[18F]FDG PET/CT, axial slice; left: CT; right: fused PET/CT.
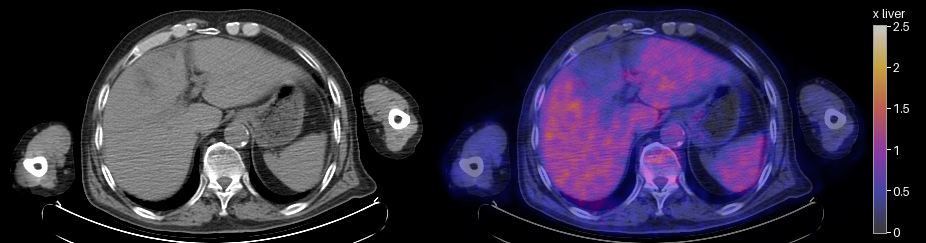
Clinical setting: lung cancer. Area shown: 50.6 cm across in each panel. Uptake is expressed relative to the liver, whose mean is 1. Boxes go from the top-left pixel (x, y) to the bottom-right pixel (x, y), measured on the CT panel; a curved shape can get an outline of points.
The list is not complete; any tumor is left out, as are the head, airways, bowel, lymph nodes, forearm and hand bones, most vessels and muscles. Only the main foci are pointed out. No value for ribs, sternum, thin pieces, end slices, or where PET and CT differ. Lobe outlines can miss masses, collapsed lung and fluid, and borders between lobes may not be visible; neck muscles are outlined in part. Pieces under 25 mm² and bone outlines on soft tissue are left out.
Level of the lung bases and upper abdomen.
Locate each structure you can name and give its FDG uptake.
On this slice:
Gallbladder: (142, 83) to (147, 88)
Liver: (104, 38) to (298, 198); mean uptake on this slice 1.0 times the whole liver's mean
Left lower lobe: outline (251, 167) (263, 186) (278, 196) (293, 196) (300, 193) (305, 195) (287, 202) (269, 200) (254, 186) (250, 177)
Right lower lobe: outline (198, 152) (198, 183) (188, 200) (171, 209) (158, 210) (146, 206) (150, 202) (159, 201) (155, 205) (158, 208) (163, 207) (168, 198) (185, 186) (194, 169) and (132, 198) to (143, 204)
Spleen: (263, 133) to (325, 191); mean uptake 0.8 times the liver's
Stomach: (237, 82) to (304, 147); mean uptake 0.3 times the liver's
Aorta: (224, 121) to (249, 146); mean uptake 0.8 times the liver's
Inferior vena cava: (194, 124) to (203, 132)
Portal and splenic vein: (191, 82) to (200, 97)
Left deep back muscles: (230, 198) to (269, 218); mean uptake 0.3 times the liver's
Right deep back muscles: (180, 197) to (217, 222); mean uptake 0.4 times the liver's
Left humerus: (389, 108) to (409, 128); mean uptake 0.3 times the liver's
Right humerus: (24, 156) to (47, 176); mean uptake 0.2 times the liver's
Sternum: (206, 28) to (218, 33)
Vertebrae (parts of two levels): (204, 143) to (243, 190) and (215, 190) to (234, 213); mean uptake 0.8 times the liver's
Right ribs: (99, 86) to (108, 109) and (95, 127) to (101, 149) and (102, 166) to (114, 189) and (189, 176) to (206, 203) and (135, 208) to (161, 219)
Left ribs: (300, 51) to (319, 69) and (328, 81) to (339, 106) and (334, 121) to (339, 143) and (321, 165) to (334, 190) and (243, 174) to (253, 191) and (281, 203) to (305, 214)